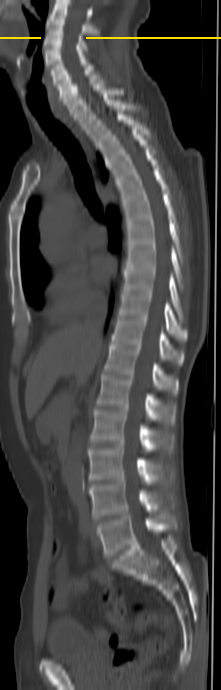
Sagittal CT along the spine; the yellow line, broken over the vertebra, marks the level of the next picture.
Level: C3.
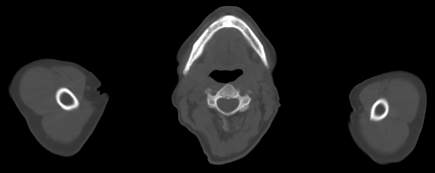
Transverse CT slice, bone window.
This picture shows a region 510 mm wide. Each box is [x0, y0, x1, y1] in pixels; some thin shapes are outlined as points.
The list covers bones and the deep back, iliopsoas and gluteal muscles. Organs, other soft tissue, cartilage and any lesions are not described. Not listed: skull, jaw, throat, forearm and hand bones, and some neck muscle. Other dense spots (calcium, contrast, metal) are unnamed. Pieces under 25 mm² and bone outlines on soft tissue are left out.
Anatomy:
Part of C2: [223, 124, 227, 129]
C3 vertebra: [205, 84, 251, 115]
Left humerus: [370, 98, 389, 121]
Right humerus: [55, 87, 78, 110]